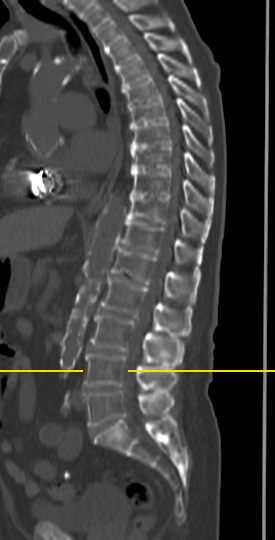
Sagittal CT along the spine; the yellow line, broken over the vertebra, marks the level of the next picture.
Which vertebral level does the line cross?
Level: L4.
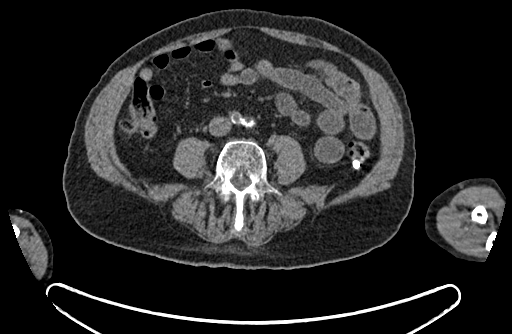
Transverse CT slice, soft-tissue window.
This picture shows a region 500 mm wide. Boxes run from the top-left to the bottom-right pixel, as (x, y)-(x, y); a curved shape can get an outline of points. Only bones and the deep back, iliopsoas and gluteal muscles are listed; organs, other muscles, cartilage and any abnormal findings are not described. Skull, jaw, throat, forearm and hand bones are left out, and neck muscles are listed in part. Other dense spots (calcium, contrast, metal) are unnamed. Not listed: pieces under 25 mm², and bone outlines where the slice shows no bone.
L4 at (208, 141)-(265, 229). The left paraspinal muscles are at (246, 196)-(302, 243). Right paraspinal muscles: (174, 194)-(231, 241). Left psoas muscle: (271, 136)-(303, 183). Right psoas muscle: (177, 137)-(207, 176).